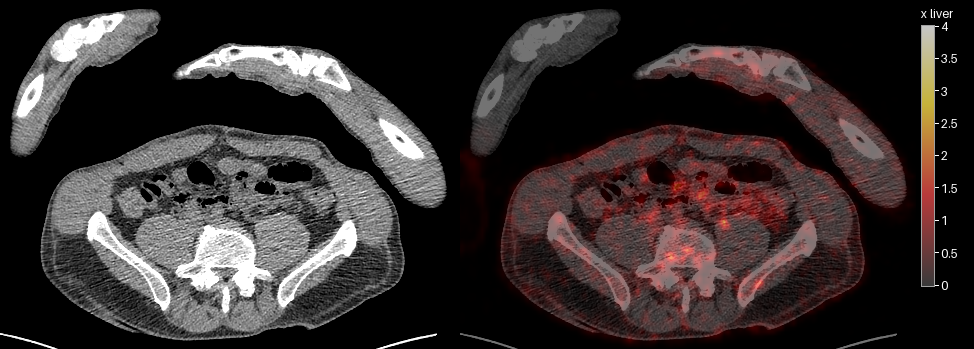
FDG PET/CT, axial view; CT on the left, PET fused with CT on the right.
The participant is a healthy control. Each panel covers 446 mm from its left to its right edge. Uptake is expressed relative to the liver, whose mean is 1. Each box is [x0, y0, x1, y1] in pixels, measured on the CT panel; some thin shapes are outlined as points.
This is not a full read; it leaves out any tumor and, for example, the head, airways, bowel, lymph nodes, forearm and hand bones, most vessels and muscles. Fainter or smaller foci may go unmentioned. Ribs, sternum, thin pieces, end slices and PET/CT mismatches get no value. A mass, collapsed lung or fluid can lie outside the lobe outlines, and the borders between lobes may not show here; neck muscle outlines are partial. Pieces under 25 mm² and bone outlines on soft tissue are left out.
Lower abdomen, at the iliac crests.
| Structure | Location | Uptake |
|---|---|---|
| left common iliac artery | [213, 205, 223, 214] | - |
| right common iliac artery | [184, 207, 200, 220] | - |
| left common iliac vein | [205, 211, 238, 227] | - |
| right common iliac vein | [192, 219, 203, 232] | - |
| left deep back muscles | [232, 293, 275, 327] | mean uptake 0.2 times the liver's |
| right deep back muscles | [173, 288, 218, 329] | mean uptake 0.2 times the liver's |
| left gluteus medius | outline 336,258 341,259 340,266 326,280 309,291 301,294 299,292 302,282 313,271 | - |
| right gluteus medius | outline 96,244 137,270 148,285 149,294 139,294 119,280 99,260 93,247 | mean uptake 0.2 times the liver's |
| left psoas | [255, 215, 305, 266] | mean uptake 0.3 times the liver's |
| right iliopsoas | [113, 215, 194, 264] | mean uptake 0.2 times the liver's |
| left ilium | outline 347,219 351,219 357,231 351,254 336,255 313,269 301,279 292,300 283,307 279,306 276,298 279,284 328,245 | mean uptake 0.4 times the liver's |
| right ilium | outline 98,210 103,213 115,238 160,273 171,296 166,311 156,303 149,282 134,266 100,241 88,238 88,219 | mean uptake 0.4 times the liver's |
| vertebrae (parts of two levels) | [176, 227, 271, 295] and [205, 278, 217, 286] and [236, 281, 248, 295] and [222, 288, 229, 311] | mean uptake 0.7 times the liver's |